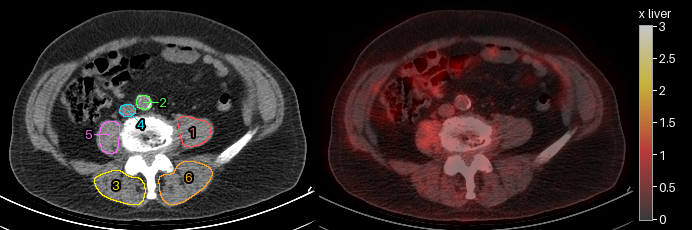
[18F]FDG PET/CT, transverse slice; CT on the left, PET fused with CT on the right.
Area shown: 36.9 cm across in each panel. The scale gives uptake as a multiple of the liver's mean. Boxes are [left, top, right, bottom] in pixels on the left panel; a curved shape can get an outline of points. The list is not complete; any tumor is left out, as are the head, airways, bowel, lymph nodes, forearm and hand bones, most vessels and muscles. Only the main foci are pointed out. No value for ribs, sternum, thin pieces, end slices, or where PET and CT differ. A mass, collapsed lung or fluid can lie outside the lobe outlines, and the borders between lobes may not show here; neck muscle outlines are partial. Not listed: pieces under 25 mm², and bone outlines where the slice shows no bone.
Level of the iliac crests.
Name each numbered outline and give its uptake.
1: left psoas, mean uptake 0.3 times the liver's
2: aorta
3: right deep back muscles, mean uptake 0.5 times the liver's
4: inferior vena cava
5: right psoas, mean uptake 0.9 times the liver's
6: left deep back muscles, mean uptake 0.3 times the liver's
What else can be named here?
Left ilium: outline 248,133 251,133 251,136 232,157 225,161 218,160 224,151
Vertebrae (parts of two levels): [122, 118, 170, 150] and [156, 155, 172, 171] and [125, 156, 140, 172] and outline 138,160 143,161 149,168 155,160 160,160 166,168 158,169 154,174 153,198 147,197 149,191 145,175 140,171 129,173